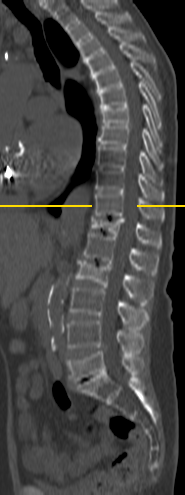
Sagittal CT along the spine; the yellow line, broken over the vertebra, marks the level of the next picture.
The slice is at T11.
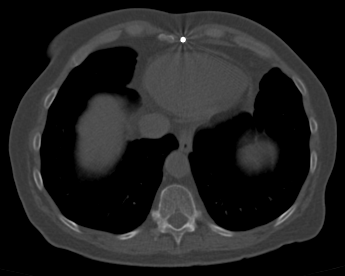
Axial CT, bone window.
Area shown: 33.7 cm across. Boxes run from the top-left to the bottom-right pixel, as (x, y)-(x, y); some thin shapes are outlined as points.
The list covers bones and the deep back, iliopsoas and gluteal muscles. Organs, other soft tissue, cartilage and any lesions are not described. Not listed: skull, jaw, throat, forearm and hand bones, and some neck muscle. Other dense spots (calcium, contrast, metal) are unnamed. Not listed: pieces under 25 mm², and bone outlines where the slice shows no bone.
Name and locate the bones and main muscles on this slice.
T11 vertebra: (153, 184)-(196, 245). The left deep back muscles are at (184, 232)-(238, 252). The right deep back muscles are at (124, 233)-(173, 252). Right ribs: (45, 89)-(56, 108) and (33, 132)-(39, 148) and (33, 167)-(41, 188) and (152, 211)-(157, 221) and (57, 215)-(78, 231) and (116, 230)-(136, 239). Left ribs: (293, 78)-(306, 94) and (310, 118)-(317, 131) and (310, 150)-(317, 171) and (276, 203)-(297, 225) and (209, 224)-(233, 235).